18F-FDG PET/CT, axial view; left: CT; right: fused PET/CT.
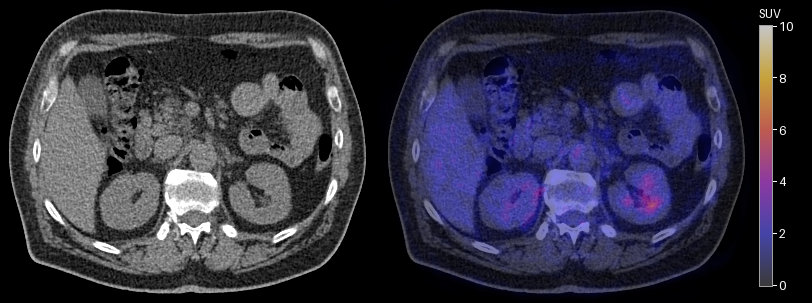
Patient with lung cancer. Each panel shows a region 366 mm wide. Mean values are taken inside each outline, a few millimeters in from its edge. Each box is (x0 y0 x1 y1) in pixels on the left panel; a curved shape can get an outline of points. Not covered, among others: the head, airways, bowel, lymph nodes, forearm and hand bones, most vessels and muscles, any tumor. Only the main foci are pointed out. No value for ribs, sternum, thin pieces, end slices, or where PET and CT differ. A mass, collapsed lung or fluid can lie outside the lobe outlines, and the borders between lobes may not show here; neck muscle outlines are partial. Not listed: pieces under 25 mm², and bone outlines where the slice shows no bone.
Abdominal level.
Outlined structures:
Left adrenal gland: (225 152 242 163)
Gallbladder: (80 76 105 117); SUVmean 1.0
Left kidney: (229 162 290 223); SUVmean 2.4
Right kidney: (100 173 159 229); SUVmean 2.0
Liver: (41 78 105 232); SUVmean 1.8
Pancreas: (151 98 190 135); SUVmean 1.4
Aorta: (189 142 216 169); SUVmean 1.9
Inferior vena cava: (154 135 182 158); SUVmean 1.6
Left deep back muscles: (202 236 262 268); SUVmean 0.7
Right deep back muscles: (128 238 190 269); SUVmean 0.8
Vertebrae (parts of two levels): (167 170 215 186) and (166 198 215 214) and (179 223 209 243)
Right ribs: (41 92 54 107) and (34 139 39 160) and (45 199 62 223) and (157 222 169 238) and (92 241 117 252)
Left ribs: (328 88 341 109) and (335 128 342 146) and (326 179 336 201) and (222 225 236 237) and (274 229 296 241)
On PET there is increased uptake at (264 196 279 210), in or next to the left kidney (peak SUV 5.2 in this picture).